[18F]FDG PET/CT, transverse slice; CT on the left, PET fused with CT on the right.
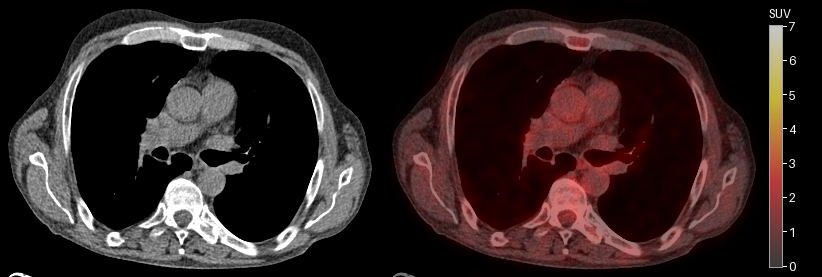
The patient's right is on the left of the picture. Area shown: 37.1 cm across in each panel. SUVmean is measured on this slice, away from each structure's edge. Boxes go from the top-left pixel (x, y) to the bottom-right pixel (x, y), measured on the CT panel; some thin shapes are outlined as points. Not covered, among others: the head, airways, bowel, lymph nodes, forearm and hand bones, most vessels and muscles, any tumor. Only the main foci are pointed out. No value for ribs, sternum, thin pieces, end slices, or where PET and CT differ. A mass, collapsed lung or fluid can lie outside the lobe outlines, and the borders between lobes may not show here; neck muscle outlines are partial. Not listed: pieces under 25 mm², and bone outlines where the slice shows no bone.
Chest.
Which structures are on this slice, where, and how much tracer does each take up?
Left lower lobe, (214, 162) to (313, 241), SUVmean 0.4. Right lower lobe (76, 150) to (190, 229): SUVmean 0.6. The left upper lobe is at (211, 51) to (316, 167), SUVmean 0.5. Right upper lobe (71, 42) to (196, 167): SUVmean 0.4. The aorta is at (167, 87) to (201, 118) and (199, 168) to (226, 195), SUVmean 1.5. Pulmonary artery outline (213, 81) (226, 82) (235, 91) (232, 106) (224, 117) (207, 124) (187, 143) (156, 147) (145, 144) (145, 136) (154, 128) (198, 121) (202, 112) (203, 87): SUVmean 1.3. Left deep back muscles (187, 236) to (224, 257): SUVmean 0.9. The right deep back muscles are at (140, 233) to (176, 254), SUVmean 1.0. Left scapula: (338, 168) to (352, 189) and (306, 192) to (336, 226). Right scapula: outline (37, 152) (41, 153) (45, 159) (47, 183) (50, 191) (60, 205) (69, 212) (72, 221) (49, 194) (46, 188) (44, 169) (30, 160) (30, 156). Sternum at (180, 30) to (211, 49). Vertebrae (parts of two levels) (165, 179) to (216, 243) and (176, 230) to (187, 243) and (151, 230) to (161, 234): SUVmean 1.6. Right ribs at outline (79, 67) (81, 70) (73, 94) (69, 146) (66, 152) (63, 141) (63, 104) (66, 88) and (79, 202) to (93, 229) and (140, 203) to (165, 228) and (108, 233) to (124, 244). Left ribs at (308, 82) to (323, 132) and (305, 161) to (321, 207) and outline (206, 207) (227, 231) (253, 245) (255, 254) (247, 254) (223, 243) (201, 216) and (274, 227) to (295, 249).